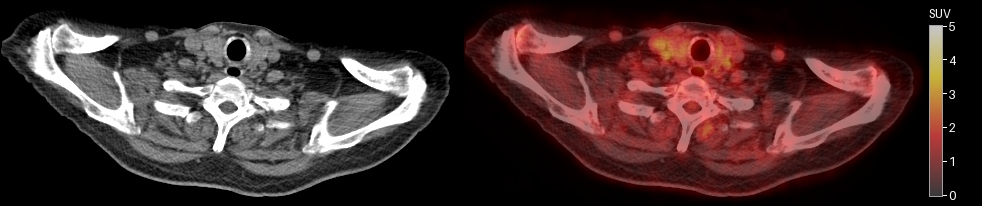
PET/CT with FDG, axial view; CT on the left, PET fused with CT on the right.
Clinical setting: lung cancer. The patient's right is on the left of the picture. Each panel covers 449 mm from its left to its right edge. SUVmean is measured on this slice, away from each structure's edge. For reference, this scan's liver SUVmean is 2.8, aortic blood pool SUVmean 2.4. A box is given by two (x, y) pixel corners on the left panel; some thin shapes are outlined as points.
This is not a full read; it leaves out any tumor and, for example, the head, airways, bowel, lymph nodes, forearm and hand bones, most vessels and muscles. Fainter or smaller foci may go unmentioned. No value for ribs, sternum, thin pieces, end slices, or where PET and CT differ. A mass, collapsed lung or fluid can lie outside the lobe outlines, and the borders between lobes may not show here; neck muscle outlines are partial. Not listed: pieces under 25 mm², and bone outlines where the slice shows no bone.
Level of the thoracic inlet.
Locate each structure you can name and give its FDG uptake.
| Structure | Location | Uptake |
|---|---|---|
| left thyroid lobe | (248, 48)-(266, 66) | - |
| right thyroid lobe | (205, 41)-(222, 66) | SUVmean 2.3, below the liver |
| left deep back muscles | (229, 120)-(259, 151) | SUVmean 1.5 |
| right deep back muscles | (184, 115)-(216, 145) | SUVmean 1.4 |
| left clavicle | (342, 57)-(412, 94) | SUVmean 1.3 |
| right clavicle | (52, 26)-(117, 52) | SUVmean 1.4 |
| left scapula | outline (413, 74) (422, 77) (426, 89) (412, 118) (372, 130) (348, 146) (321, 150) (315, 143) (314, 151) (310, 151) (313, 128) (323, 116) (327, 119) (326, 130) (332, 136) (360, 129) (390, 113) (407, 99) | SUVmean 0.9 |
| right scapula | outline (47, 29) (51, 32) (53, 62) (93, 101) (108, 109) (118, 108) (122, 95) (116, 81) (121, 81) (126, 98) (132, 104) (133, 121) (129, 132) (91, 115) (78, 97) (33, 69) (34, 41) (40, 31) | SUVmean 1.0 |
| vertebrae (parts of three levels) | (217, 77)-(243, 88) and outline (215, 88) (229, 94) (245, 92) (248, 104) (263, 111) (241, 117) (232, 124) (220, 150) (214, 150) (220, 130) (217, 120) (201, 104) and (188, 112)-(200, 121) and (255, 125)-(262, 130) | SUVmean 1.3 |
| right ribs | (164, 82)-(208, 94) and (155, 102)-(189, 116) | - |
| left ribs | (252, 96)-(288, 110) and (274, 123)-(288, 127) | - |